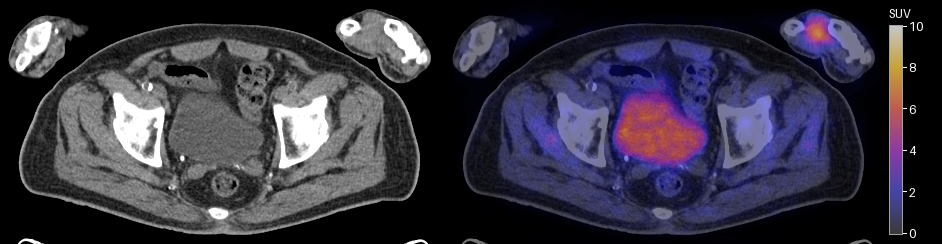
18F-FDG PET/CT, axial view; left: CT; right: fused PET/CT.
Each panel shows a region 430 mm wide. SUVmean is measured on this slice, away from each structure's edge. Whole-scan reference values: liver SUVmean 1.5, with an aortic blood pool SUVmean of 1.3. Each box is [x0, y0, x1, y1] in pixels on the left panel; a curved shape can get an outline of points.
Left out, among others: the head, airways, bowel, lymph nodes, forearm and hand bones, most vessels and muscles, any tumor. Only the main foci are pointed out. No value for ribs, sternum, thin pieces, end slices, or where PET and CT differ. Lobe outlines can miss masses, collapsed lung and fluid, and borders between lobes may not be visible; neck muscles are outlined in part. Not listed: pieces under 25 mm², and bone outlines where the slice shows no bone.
Pelvic level.
Urinary bladder [169, 92, 262, 158]: peak SUV 6.8 in this picture. The left external iliac or femoral artery is at [287, 79, 297, 90]. The right external iliac or femoral artery is at [141, 80, 152, 90]. The left external iliac or femoral vein is at [274, 86, 287, 99]. Right external iliac or femoral vein at [153, 83, 166, 98]. Left gluteus maximus outline 375,159 383,163 383,173 370,186 330,196 277,218 247,218 251,207 282,191 358,170: SUVmean about 0.8. Right gluteus maximus outline 62,157 88,170 146,185 184,203 193,211 193,216 179,219 158,215 79,186 59,173: SUVmean about 0.8. The left gluteus medius is at [335, 99, 378, 169], SUVmean about 1.6. Right gluteus medius [59, 97, 95, 164]: SUVmean about 1.1. Left gluteus minimus, outline 345,97 352,97 357,102 354,127 334,155 320,164 311,165 335,129, SUVmean about 1.4. The right gluteus minimus is at outline 91,94 98,99 101,121 129,158 104,152 82,124 82,113, SUVmean about 2.0. Left iliopsoas [282, 74, 340, 104]: SUVmean about 1.0. Right iliopsoas, [105, 76, 157, 109], SUVmean about 1.0. Left ilium and acetabulum [273, 96, 327, 167]: SUVmean about 1.0. The right ilium and acetabulum are at [113, 93, 164, 165], SUVmean about 0.9. Coccyx or lowest sacrum: [208, 208, 227, 218].
A focus of increased uptake lies in or next to an elbow, forearm or hand, at [362, 20, 385, 42]; peak SUV 7.2 in this picture.